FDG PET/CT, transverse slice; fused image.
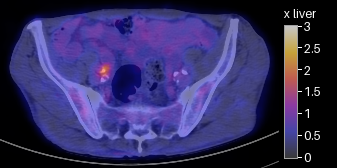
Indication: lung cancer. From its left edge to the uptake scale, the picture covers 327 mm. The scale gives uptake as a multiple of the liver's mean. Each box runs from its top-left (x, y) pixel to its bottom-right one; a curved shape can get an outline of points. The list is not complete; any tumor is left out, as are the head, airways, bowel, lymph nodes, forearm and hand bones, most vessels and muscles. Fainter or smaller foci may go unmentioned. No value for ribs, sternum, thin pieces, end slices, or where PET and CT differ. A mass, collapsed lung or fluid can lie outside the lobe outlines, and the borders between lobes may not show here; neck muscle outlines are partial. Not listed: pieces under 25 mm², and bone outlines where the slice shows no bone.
Pelvic level.
On this slice:
Left iliac artery: (181, 68) to (187, 74)
Right iliac artery: (97, 66) to (104, 72)
Left iliac vein: (178, 75) to (190, 85)
Right iliac vein: (89, 74) to (98, 84)
Left deep back muscles: (145, 140) to (166, 152)
Right deep back muscles: (110, 139) to (135, 153); mean uptake 0.4 times the liver's
Left gluteus maximus: outline (250, 98) (253, 106) (244, 128) (193, 148) (179, 147) (181, 142) (230, 114); mean uptake 0.4 times the liver's
Right gluteus maximus: outline (38, 108) (63, 127) (89, 137) (100, 148) (87, 151) (60, 143) (38, 121); mean uptake 0.4 times the liver's
Left gluteus medius: outline (250, 35) (258, 40) (264, 55) (264, 67) (259, 79) (237, 101) (206, 120) (208, 110) (248, 62); mean uptake 0.4 times the liver's
Right gluteus medius: outline (16, 54) (24, 57) (29, 69) (41, 84) (68, 105) (75, 118) (73, 123) (66, 123) (54, 115) (16, 78) (12, 68); mean uptake 0.4 times the liver's
Left gluteus minimus: outline (239, 28) (244, 28) (249, 33) (245, 60) (234, 78) (219, 87) (235, 59); mean uptake 0.3 times the liver's
Right gluteus minimus: outline (28, 38) (32, 41) (38, 64) (58, 91) (44, 83) (33, 72) (28, 61)
Left iliopsoas: (182, 26) to (228, 79); mean uptake 0.4 times the liver's
Right iliopsoas: (48, 43) to (97, 82); mean uptake 0.5 times the liver's
Left ilium: outline (231, 19) (238, 20) (232, 64) (216, 85) (195, 126) (181, 136) (179, 133) (189, 90) (210, 74) (219, 62); mean uptake 0.7 times the liver's
Right ilium: outline (35, 21) (41, 23) (41, 32) (52, 67) (68, 80) (86, 88) (86, 96) (99, 128) (99, 137) (95, 138) (86, 131) (63, 90) (42, 68) (34, 37) (27, 28); mean uptake 0.8 times the liver's
Sacrum: (88, 89) to (188, 150); mean uptake 0.6 times the liver's